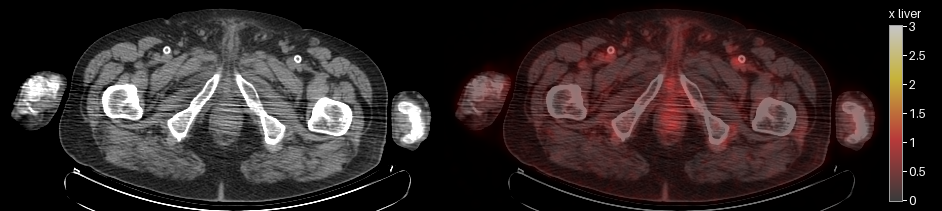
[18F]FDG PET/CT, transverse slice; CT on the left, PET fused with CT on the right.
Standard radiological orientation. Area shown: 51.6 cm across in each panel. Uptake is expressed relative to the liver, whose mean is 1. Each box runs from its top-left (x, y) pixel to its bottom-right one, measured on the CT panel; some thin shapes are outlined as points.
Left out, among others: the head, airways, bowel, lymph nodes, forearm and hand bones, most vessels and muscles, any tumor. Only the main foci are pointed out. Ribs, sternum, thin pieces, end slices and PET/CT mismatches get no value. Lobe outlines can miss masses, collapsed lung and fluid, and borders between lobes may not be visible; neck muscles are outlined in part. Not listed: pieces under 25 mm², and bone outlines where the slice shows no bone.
The slice passes through the pelvis.
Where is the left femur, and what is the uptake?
At (308, 97) to (352, 135); mean uptake 0.2 times the liver's.
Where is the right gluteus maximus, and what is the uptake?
At (98, 126) to (202, 178); mean uptake 0.2 times the liver's.
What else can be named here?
Right femur: (102, 84) to (141, 119); mean uptake 0.3 times the liver's
Right inferior pubic (ischiopubic) ramus and ischium: outline (216, 74) (219, 77) (214, 90) (193, 117) (185, 135) (178, 140) (171, 132) (168, 120) (188, 108) (207, 81); mean uptake 0.3 times the liver's
Right iliopsoas: (132, 69) to (146, 86)
Left gluteus maximus: (243, 142) to (350, 182); mean uptake 0.2 times the liver's
Left inferior pubic (ischiopubic) ramus and ischium: outline (236, 74) (254, 88) (263, 110) (284, 126) (283, 134) (275, 144) (266, 142) (262, 123) (244, 99) (235, 80); mean uptake 0.3 times the liver's
Left iliopsoas: (310, 76) to (327, 98); mean uptake 0.2 times the liver's